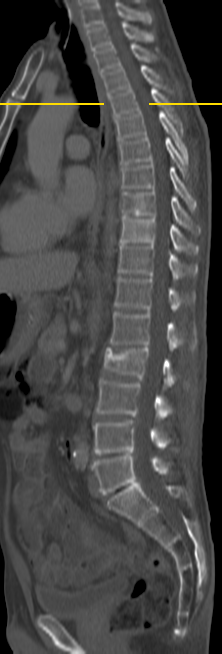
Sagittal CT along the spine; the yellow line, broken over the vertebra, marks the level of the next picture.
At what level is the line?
The line runs through the body of T5.
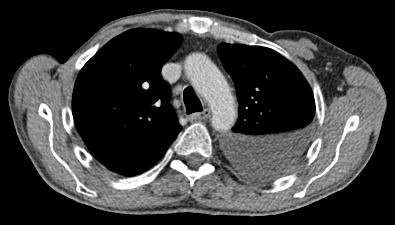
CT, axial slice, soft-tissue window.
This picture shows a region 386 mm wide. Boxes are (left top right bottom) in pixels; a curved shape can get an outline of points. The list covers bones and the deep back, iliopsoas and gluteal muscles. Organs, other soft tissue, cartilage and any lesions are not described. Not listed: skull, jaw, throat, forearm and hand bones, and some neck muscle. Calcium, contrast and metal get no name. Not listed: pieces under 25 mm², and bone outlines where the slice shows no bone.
[{"structure": "T5 vertebra", "location": "(176 123 211 156) and outline 172,162 185,166 191,171 199,171 200,168 207,168 209,165 213,166 213,170 197,177 191,184 189,178 182,171 172,167"}, {"structure": "part of T6", "location": "(176 160 184 165)"}, {"structure": "left 2nd rib", "location": "(253 37 288 57)"}, {"structure": "left 3rd rib", "location": "(314 86 322 124)"}, {"structure": "left 4th rib", "location": "(308 140 319 164)"}, {"structure": "left 5th rib", "location": "(268 175 293 191)"}, {"structure": "right 3rd rib", "location": "(75 46 96 68)"}, {"structure": "right 4th rib", "location": "(63 108 73 133)"}, {"structure": "right 5th rib", "location": "(75 148 91 167)"}, {"structure": "right 6th rib", "location": "outline 170,150 172,150 171,156 150,181 133,187 115,187 114,183 120,180 139,177 154,169"}, {"structure": "sternum", "location": "(184 17 214 34)"}, {"structure": "left scapula", "location": "outline 352,116 358,118 358,124 345,134 334,164 314,179 302,196 296,196 295,194 333,161 346,122"}, {"structure": "right scapula", "location": "outline 41,104 46,105 51,111 53,150 78,181 94,192 93,194 77,190 76,181 67,175 66,168 53,154 49,140 50,124 39,113"}, {"structure": "left deep back muscles", "location": "(196 175 231 199)"}, {"structure": "right deep back muscles", "location": "(154 172 187 196)"}]